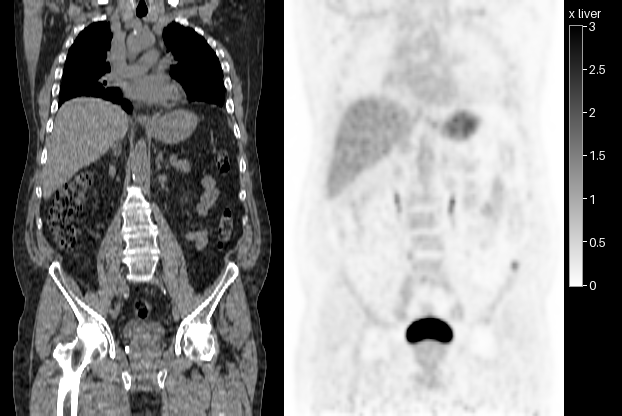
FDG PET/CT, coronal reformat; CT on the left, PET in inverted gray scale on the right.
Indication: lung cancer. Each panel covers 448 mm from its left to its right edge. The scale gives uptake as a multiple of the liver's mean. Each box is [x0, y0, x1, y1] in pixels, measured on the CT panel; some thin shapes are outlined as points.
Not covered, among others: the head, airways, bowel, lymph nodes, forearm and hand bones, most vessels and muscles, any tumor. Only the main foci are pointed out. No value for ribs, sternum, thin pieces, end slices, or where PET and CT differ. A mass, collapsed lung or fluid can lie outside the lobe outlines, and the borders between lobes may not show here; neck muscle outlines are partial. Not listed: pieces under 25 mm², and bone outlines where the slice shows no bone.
The plane lies in the middle of the trunk.
[{"structure": "left adrenal gland", "location": "[155, 153, 161, 168]"}, {"structure": "right adrenal gland", "location": "[112, 141, 121, 155]"}, {"structure": "urinary bladder", "location": "[124, 322, 163, 340]", "uptake": "peak above 3 times the liver's mean, the top of the scale"}, {"structure": "left kidney", "location": "[180, 194, 188, 205]"}, {"structure": "liver", "location": "[43, 97, 127, 199]", "uptake": "here 1.0 times the whole liver's mean"}, {"structure": "right lower lobe", "location": "outline 68,91 121,91 122,99 131,103 131,112 125,112 121,102 111,102 110,99 103,99 102,96 71,96 70,99 65,99 59,105 59,94 67,94"}, {"structure": "right middle lobe", "location": "[60, 75, 118, 93]", "uptake": "mean uptake 0.3 times the liver's"}, {"structure": "left upper lobe", "location": "[163, 22, 224, 105]", "uptake": "mean uptake 0.2 times the liver's"}, {"structure": "right upper lobe", "location": "[62, 22, 112, 80]", "uptake": "mean uptake 0.2 times the liver's"}, {"structure": "pancreas", "location": "[172, 160, 190, 171]", "uptake": "mean uptake 0.5 times the liver's"}, {"structure": "stomach", "location": "[150, 109, 196, 143]", "uptake": "mean uptake 1.3 times the liver's"}, {"structure": "left thyroid lobe", "location": "[144, 6, 157, 21]"}, {"structure": "right thyroid lobe", "location": "[124, 0, 133, 21]"}, {"structure": "myocardium", "location": "[169, 84, 181, 102]"}, {"structure": "left atrium", "location": "[126, 75, 170, 102]", "uptake": "mean uptake 0.8 times the liver's"}, {"structure": "aorta", "location": "[131, 138, 148, 184] and [127, 31, 154, 52]", "uptake": "mean uptake 0.7 times the liver's"}, {"structure": "right external iliac artery", "location": "[109, 310, 112, 312]"}, {"structure": "left external iliac vein", "location": "[172, 307, 179, 321]"}, {"structure": "left iliac vein", "location": "[150, 278, 159, 284]"}, {"structure": "right iliac vein", "location": "[118, 278, 125, 293] and [111, 310, 118, 318]"}, {"structure": "portal and splenic vein", "location": "[170, 153, 177, 159]"}, {"structure": "pulmonary artery", "location": "[122, 53, 157, 77]", "uptake": "mean uptake 0.7 times the liver's"}, {"structure": "left gluteus medius", "location": "[227, 282, 247, 334]", "uptake": "mean uptake 0.2 times the liver's"}, {"structure": "right gluteus medius", "location": "[34, 278, 60, 349]", "uptake": "mean uptake 0.3 times the liver's"}, {"structure": "left gluteus minimus", "location": "[214, 294, 230, 337]", "uptake": "mean uptake 0.3 times the liver's"}, {"structure": "right gluteus minimus", "location": "[57, 291, 74, 337]", "uptake": "mean uptake 0.3 times the liver's"}, {"structure": "left iliopsoas", "location": "outline 153,210 158,210 182,253 184,271 187,275 190,290 194,294 201,294 202,291 206,291 223,269 221,281 216,290 213,291 211,296 200,302 199,306 196,306 193,312 190,315 186,315 185,318 180,315 163,281 161,247 158,237 159,225 155,221 and [207, 366, 217, 381]", "uptake": "mean uptake 0.2 times the liver's"}, {"structure": "right iliopsoas", "location": "outline 114,216 118,216 121,238 121,262 118,281 116,282 115,293 110,302 107,303 105,315 97,315 93,309 86,306 86,303 82,299 78,299 73,291 70,290 67,278 70,278 70,281 74,282 78,290 83,291 84,294 96,293 99,284 99,253 106,231", "uptake": "mean uptake 0.2 times the liver's"}, {"structure": "left ilium and acetabulum", "location": "outline 229,263 234,263 237,274 234,281 227,285 217,300 216,306 209,316 209,331 194,331 190,337 185,337 184,340 183,337 179,341 180,352 177,356 175,352 176,335 183,319 187,319 191,313 194,313 201,306 201,303 204,303 215,293 221,284", "uptake": "mean uptake 0.4 times the liver's"}, {"structure": "left inferior pubic (ischiopubic) ramus", "location": "[158, 369, 165, 387]"}, {"structure": "right ilium and acetabulum", "location": "outline 52,263 58,263 61,277 68,290 81,303 85,303 89,310 93,310 101,319 104,319 113,341 114,356 109,356 108,344 103,343 99,337 95,337 94,334 85,334 84,337 81,337 78,334 79,322 73,307 70,306 69,300 62,293 49,271", "uptake": "mean uptake 0.4 times the liver's"}, {"structure": "right inferior pubic (ischiopubic) ramus", "location": "[122, 372, 130, 390]"}, {"structure": "left clavicle", "location": "[169, 0, 177, 5]"}, {"structure": "right clavicle", "location": "[98, 0, 107, 2]"}, {"structure": "left femur", "location": "[184, 328, 214, 362]", "uptake": "mean uptake 0.1 times the liver's"}, {"structure": "right femur", "location": "[54, 328, 106, 415]", "uptake": "mean uptake 0.3 times the liver's"}, {"structure": "vertebrae (parts of four levels)", "location": "[124, 188, 148, 209] and [122, 210, 154, 230] and [124, 231, 158, 252] and [123, 256, 157, 277]", "uptake": "mean uptake 0.6 times the liver's"}, {"structure": "right ribs", "location": "[93, 16, 105, 21] and [75, 25, 83, 33] and [66, 41, 72, 46] and [59, 56, 64, 62] and [55, 69, 61, 77] and [52, 84, 58, 96] and [51, 100, 56, 112] and [47, 122, 52, 130] and [41, 150, 45, 162] and [37, 188, 40, 196]"}, {"structure": "left ribs", "location": "[176, 19, 187, 24] and [196, 28, 202, 33] and [208, 38, 214, 46] and [216, 50, 223, 55] and [222, 63, 228, 71] and [224, 78, 231, 90] and [226, 100, 233, 112] and [235, 125, 239, 137] and [240, 160, 245, 171] and [240, 191, 245, 199]"}]